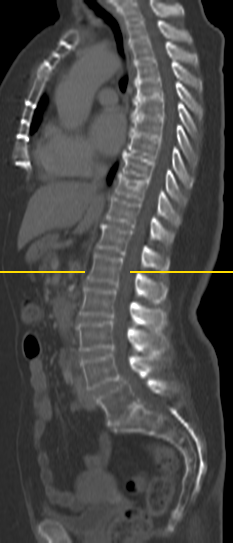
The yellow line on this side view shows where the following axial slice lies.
The line crosses the L1 vertebral body.
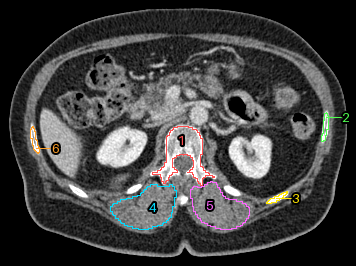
Axial CT, soft-tissue window.
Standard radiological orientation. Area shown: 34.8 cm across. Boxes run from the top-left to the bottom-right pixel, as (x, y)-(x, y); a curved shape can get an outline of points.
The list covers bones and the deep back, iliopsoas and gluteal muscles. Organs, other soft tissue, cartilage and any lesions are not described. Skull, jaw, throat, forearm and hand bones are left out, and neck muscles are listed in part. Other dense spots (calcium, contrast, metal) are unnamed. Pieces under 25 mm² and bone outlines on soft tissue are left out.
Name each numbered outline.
1: L1
2: left rib 10
3: left rib 11
4: right paraspinal muscles
5: left paraspinal muscles
6: right rib 10
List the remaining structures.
Part of T12: (178, 195)-(186, 203)
Left rib 12: (224, 186)-(239, 195)
Right rib 11: (70, 185)-(87, 197)
Right rib 12: (127, 184)-(141, 192)
Left psoas muscle: (209, 142)-(212, 155)